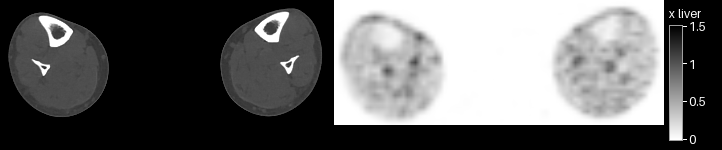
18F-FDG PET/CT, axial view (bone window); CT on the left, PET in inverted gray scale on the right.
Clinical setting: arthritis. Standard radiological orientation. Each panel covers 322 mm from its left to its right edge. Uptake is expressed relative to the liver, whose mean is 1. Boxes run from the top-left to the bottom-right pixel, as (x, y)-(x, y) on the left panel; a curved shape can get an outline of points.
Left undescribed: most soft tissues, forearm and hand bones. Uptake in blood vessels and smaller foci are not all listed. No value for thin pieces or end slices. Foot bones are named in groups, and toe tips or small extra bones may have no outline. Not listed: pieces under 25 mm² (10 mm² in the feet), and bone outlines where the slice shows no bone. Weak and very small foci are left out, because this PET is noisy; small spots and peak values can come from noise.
Lower legs.
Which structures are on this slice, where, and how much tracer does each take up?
Anatomy and uptake:
- Left fibula: (281, 55)-(298, 73)
- Right fibula: (33, 60)-(49, 74)
- Left tibia: (254, 9)-(289, 42); about 0.1 x liver
- Right tibia: (38, 14)-(72, 46); about 0.2 x liver